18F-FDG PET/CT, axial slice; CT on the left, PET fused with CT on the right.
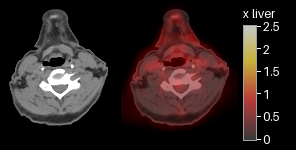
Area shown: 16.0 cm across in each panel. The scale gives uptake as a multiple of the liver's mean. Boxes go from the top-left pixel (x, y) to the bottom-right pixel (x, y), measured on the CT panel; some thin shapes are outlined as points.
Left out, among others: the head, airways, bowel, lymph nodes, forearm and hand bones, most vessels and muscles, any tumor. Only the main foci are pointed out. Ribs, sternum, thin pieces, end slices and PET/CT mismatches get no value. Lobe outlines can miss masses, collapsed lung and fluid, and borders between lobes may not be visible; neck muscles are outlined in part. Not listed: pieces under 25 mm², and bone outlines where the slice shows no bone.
Level of the middle cervical spine.
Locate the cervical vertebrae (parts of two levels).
At (51, 69) to (63, 74) and outline (66, 73) (71, 74) (69, 77) (71, 81) (77, 79) (78, 87) (68, 90) (60, 98) (50, 90) (44, 90) (40, 87) (42, 81) (49, 84) (48, 79) (50, 77) (58, 81).
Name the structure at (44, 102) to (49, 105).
Right paraspinal muscles (part).
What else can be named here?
Left paraspinal muscles (part): (66, 96) to (75, 105)